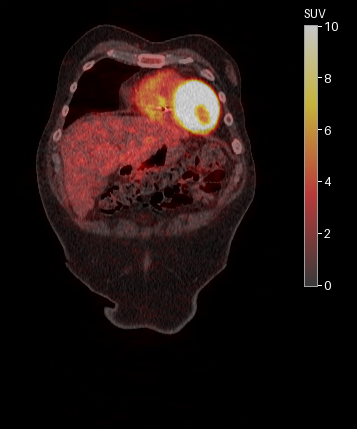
FDG PET/CT, coronal reformat; PET fused with CT.
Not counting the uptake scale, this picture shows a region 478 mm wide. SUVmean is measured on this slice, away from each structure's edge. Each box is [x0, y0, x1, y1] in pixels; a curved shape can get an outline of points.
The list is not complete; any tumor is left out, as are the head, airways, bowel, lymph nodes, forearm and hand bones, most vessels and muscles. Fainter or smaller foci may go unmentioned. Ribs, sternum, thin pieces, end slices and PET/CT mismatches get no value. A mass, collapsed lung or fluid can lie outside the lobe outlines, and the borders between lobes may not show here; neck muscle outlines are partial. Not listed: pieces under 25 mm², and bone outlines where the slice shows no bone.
The plane lies in the front part of the trunk.
The gallbladder is at [91, 172, 106, 196], mean SUV 1.8. Liver [60, 116, 188, 216]: mean SUV 2.5. Middle lobe of the right lung, [65, 67, 137, 125], mean SUV 0.4. The upper lobe of the right lung is at outline 101,60 112,60 113,62 116,62 117,64 121,64 122,66 127,66 128,67 135,67 135,68 124,68 123,66 120,66 119,68 116,68 115,66 114,68 107,68 106,70 99,70 98,72 86,72 85,74 83,74 83,73 84,73 85,71 88,71 89,69 91,69 92,67 95,65 95,64 97,64 98,62 100,62. Stomach with its contents outline 170,141 181,142 184,146 183,153 174,162 168,162 160,166 156,164 141,171 136,171 129,177 118,175 117,170 121,165 141,163 158,150 162,144: mean SUV 1.4. The heart muscle is at [186, 86, 217, 128], above the display maximum of SUV 10. Left ventricle, [194, 97, 211, 123], mean SUV 6.3. The right ventricle is at [137, 71, 195, 128], mean SUV 6.0. Sternum: [137, 54, 164, 66]. Right ribs at [107, 51, 113, 55] and [83, 62, 92, 70] and [70, 82, 76, 91] and [63, 107, 67, 115] and [53, 129, 59, 140]. Left ribs: [187, 58, 191, 61] and [201, 69, 213, 80] and [218, 92, 224, 102] and [224, 114, 231, 125] and [232, 139, 241, 151].